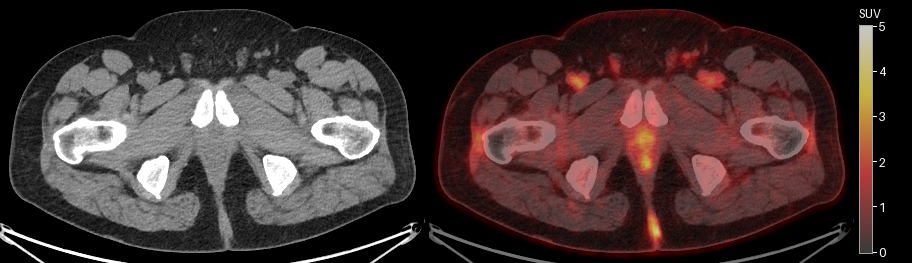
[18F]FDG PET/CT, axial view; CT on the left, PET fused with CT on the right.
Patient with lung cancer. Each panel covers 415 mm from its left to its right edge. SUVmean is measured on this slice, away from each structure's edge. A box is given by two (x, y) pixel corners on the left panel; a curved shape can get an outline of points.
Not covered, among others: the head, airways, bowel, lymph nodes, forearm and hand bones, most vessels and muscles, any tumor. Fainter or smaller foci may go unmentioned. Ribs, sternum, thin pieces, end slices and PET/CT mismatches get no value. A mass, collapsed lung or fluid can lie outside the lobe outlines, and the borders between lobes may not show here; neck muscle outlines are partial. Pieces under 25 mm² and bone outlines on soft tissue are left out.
Pelvis.
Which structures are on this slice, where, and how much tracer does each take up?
The right femoral artery is at (138, 73)-(146, 81). Right femoral vein: (146, 74)-(157, 84). Left gluteus maximus, (249, 156)-(391, 224), SUVmean 0.6. Right gluteus maximus, (46, 164)-(197, 229), SUVmean 0.5. Left iliopsoas (302, 87)-(331, 113): SUVmean 0.6. Right iliopsoas (101, 85)-(130, 112): SUVmean 0.6. Left ischium (263, 154)-(296, 195): SUVmean 1.0. Left pubic body (215, 89)-(238, 127): SUVmean 1.3. The right ischium is at (137, 155)-(168, 197), SUVmean 1.0. The right pubic body is at (191, 89)-(213, 127), SUVmean 1.2. Left femur, (311, 115)-(378, 158), SUVmean 0.6. Right femur, (54, 118)-(132, 163), SUVmean 0.6.